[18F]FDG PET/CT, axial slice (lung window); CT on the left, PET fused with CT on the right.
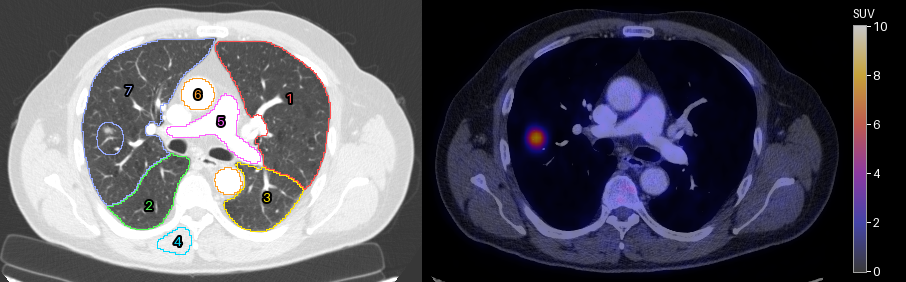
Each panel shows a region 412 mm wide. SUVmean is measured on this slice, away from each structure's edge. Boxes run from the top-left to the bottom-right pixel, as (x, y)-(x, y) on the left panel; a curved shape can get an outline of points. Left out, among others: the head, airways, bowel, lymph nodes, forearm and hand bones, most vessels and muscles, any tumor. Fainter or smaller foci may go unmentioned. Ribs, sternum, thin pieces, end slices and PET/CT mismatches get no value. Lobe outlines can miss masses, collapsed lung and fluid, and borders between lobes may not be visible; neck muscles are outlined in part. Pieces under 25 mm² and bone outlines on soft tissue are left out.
The slice passes through the chest.
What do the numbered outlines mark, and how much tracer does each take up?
1: left upper lobe, SUVmean 0.3
2: right lower lobe, SUVmean 0.4
3: left lower lobe, SUVmean 0.5
4: right deep back muscles, SUVmean 0.9
5: pulmonary artery, SUVmean 2.0
6: aorta, SUVmean 1.8
7: right upper lobe, SUVmean 0.4
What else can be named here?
Left deep back muscles: (201, 226)-(240, 254); SUVmean 0.7
Left scapula: outline (357, 177) (367, 179) (366, 183) (351, 187) (335, 212) (308, 233) (309, 228) (317, 225) (333, 211) (349, 182)
Right scapula: outline (52, 174) (57, 175) (62, 189) (75, 204) (78, 216) (89, 225) (95, 226) (98, 233) (93, 232) (77, 218) (66, 195) (45, 181) (45, 178)
Sternum: (197, 26)-(227, 37)
Vertebra: (177, 175)-(213, 209) and (181, 218)-(213, 237)
Right ribs: (109, 38)-(141, 57) and (77, 89)-(86, 112) and (73, 139)-(82, 168) and outline (98, 204) (120, 226) (137, 232) (157, 229) (169, 223) (176, 214) (177, 205) (181, 214) (173, 226) (157, 234) (126, 237) (110, 228) (98, 211)
Left ribs: (295, 55)-(326, 83) and (327, 127)-(334, 152) and (311, 175)-(325, 203) and outline (214, 202) (220, 213) (240, 229) (263, 233) (286, 224) (285, 231) (271, 240) (240, 237) (213, 215) (211, 207)
There is a focus of increased uptake in the right lung field, in or next to the right upper lobe (peak SUV 8.2 in this picture), at (100, 128)-(119, 148).